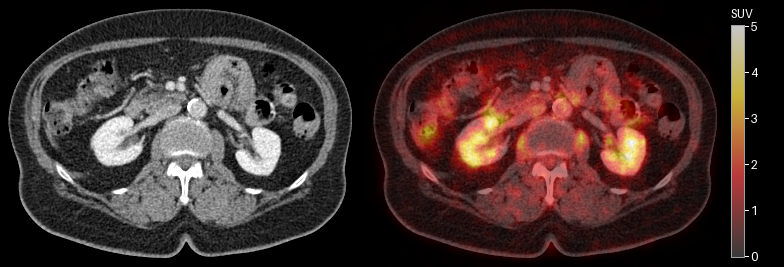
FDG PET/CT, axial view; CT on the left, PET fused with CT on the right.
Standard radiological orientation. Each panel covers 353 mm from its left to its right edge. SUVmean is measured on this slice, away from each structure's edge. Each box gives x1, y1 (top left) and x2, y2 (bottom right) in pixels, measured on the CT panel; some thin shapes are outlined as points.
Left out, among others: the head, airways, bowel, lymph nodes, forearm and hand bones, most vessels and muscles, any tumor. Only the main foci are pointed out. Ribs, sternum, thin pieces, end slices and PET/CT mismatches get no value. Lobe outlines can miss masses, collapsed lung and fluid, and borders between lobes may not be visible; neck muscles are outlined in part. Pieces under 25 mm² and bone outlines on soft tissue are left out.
Abdominal level.
Structures:
- Left kidney: x1=235 y1=127 x2=281 y2=174; SUVmean 3.2
- Right kidney: x1=91 y1=116 x2=142 y2=165; SUVmean 3.0
- Pancreas: x1=139 y1=92 x2=176 y2=112; SUVmean 1.5
- Aorta: x1=188 y1=98 x2=207 y2=117; SUVmean 2.0
- Inferior vena cava: x1=155 y1=104 x2=181 y2=118
- Left deep back muscles: x1=191 y1=175 x2=250 y2=223; SUVmean 0.8
- Right deep back muscles: x1=115 y1=178 x2=178 y2=222; SUVmean 0.9
- Left psoas: x1=212 y1=132 x2=222 y2=161
- Right psoas: x1=151 y1=138 x2=161 y2=163
- Vertebrae (parts of two levels): x1=168 y1=164 x2=173 y2=174 and x1=195 y1=164 x2=202 y2=177 and outline 175,167 183,172 187,172 189,169 196,170 196,177 192,175 188,179 188,198 185,203 180,198 182,181 178,175 172,174
- Right ribs: x1=55 y1=162 x2=71 y2=181 and x1=112 y1=189 x2=125 y2=192
- Left ribs: x1=289 y1=171 x2=308 y2=189 and x1=246 y1=189 x2=262 y2=193
Increased uptake in or close to the left kidney lies at x1=258 y1=139 x2=271 y2=161; peak above SUV 5, the top of the scale. On PET there is increased uptake at x1=123 y1=120 x2=129 y2=127, in or next to the right kidney (peak SUV 4.6 in this picture).